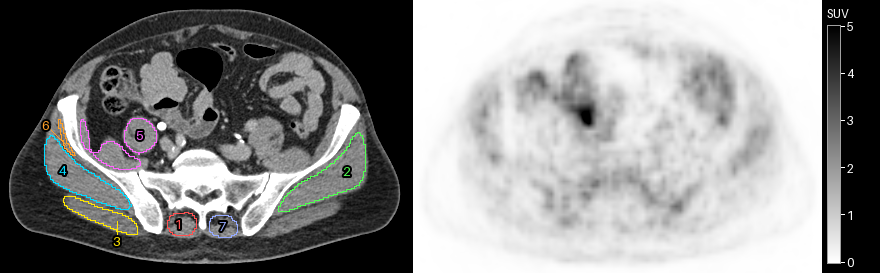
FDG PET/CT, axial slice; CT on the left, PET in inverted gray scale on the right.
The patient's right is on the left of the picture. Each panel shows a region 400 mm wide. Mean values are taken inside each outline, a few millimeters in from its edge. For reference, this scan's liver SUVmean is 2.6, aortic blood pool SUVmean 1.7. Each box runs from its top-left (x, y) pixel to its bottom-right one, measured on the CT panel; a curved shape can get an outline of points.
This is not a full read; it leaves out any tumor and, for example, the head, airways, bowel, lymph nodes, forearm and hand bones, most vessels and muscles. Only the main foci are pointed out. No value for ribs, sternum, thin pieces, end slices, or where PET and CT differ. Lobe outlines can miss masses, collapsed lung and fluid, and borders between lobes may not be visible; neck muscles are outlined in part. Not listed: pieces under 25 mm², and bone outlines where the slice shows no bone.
Pelvic level.
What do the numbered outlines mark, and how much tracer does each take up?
1: right deep back muscles, SUVmean 0.8
2: left gluteus medius, SUVmean 0.8
3: right gluteus maximus, SUVmean 0.7
4: right gluteus medius, SUVmean 0.6
5: right psoas and iliacus, SUVmean 0.7
6: right gluteus minimus
7: left deep back muscles, SUVmean 0.8
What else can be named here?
Left iliac artery: (250, 119) to (256, 129)
Right iliac artery: (177, 135) to (182, 143)
Left iliac vein: (240, 144) to (251, 160)
Right iliac vein: (160, 138) to (177, 157)
Left gluteus maximus: (267, 203) to (339, 234); SUVmean 0.7
Left iliopsoas: (249, 112) to (337, 171); SUVmean 0.7
Left ilium: outline (343, 105) (352, 105) (359, 116) (339, 150) (327, 162) (290, 185) (266, 222) (255, 233) (245, 234) (242, 218) (248, 207) (264, 193) (271, 174) (301, 171) (327, 153) (339, 127); SUVmean 1.5
Right ilium: outline (72, 94) (77, 95) (75, 124) (84, 150) (113, 171) (137, 174) (141, 187) (154, 198) (160, 209) (161, 230) (158, 233) (145, 230) (132, 201) (114, 180) (73, 150) (65, 134) (64, 117) (58, 108) (59, 100); SUVmean 1.4
Sacrum: (139, 163) to (267, 225); SUVmean 1.6
Vertebra: (175, 151) to (212, 162)
There is also increased uptake at (165, 107) to (178, 124) (peak above SUV 5, the top of the scale), outside the named organs.